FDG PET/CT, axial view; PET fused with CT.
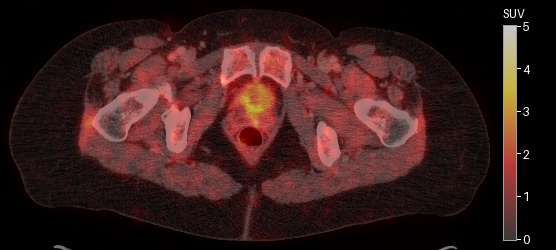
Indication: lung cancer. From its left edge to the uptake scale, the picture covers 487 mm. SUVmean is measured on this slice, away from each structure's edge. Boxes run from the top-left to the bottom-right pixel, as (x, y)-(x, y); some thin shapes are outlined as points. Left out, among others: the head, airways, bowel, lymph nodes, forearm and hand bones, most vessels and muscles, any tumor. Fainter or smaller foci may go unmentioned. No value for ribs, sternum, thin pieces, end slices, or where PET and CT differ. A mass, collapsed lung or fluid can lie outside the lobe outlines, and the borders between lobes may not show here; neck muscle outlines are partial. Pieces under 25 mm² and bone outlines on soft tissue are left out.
The slice passes through the pelvis.
Outlined structures:
- Urinary bladder: (235, 85)-(275, 109); peak SUV 3.5 in this picture
- Left gluteus maximus: (269, 146)-(419, 202); SUVmean 0.7
- Right gluteus maximus: (86, 138)-(233, 197); SUVmean 0.7
- Left iliopsoas: (343, 67)-(374, 92); SUVmean 1.4
- Right iliopsoas: (134, 56)-(166, 82); SUVmean 1.1
- Left pubic bone: (260, 47)-(291, 88); SUVmean 1.7
- Left ischium: (317, 121)-(340, 166); SUVmean 1.4
- Right pubic bone: (220, 46)-(254, 86); SUVmean 1.4
- Right ischium: (164, 109)-(190, 152); SUVmean 1.3
- Left femur: (354, 98)-(416, 147); SUVmean 0.7
- Right femur: (92, 82)-(171, 141); SUVmean 0.7